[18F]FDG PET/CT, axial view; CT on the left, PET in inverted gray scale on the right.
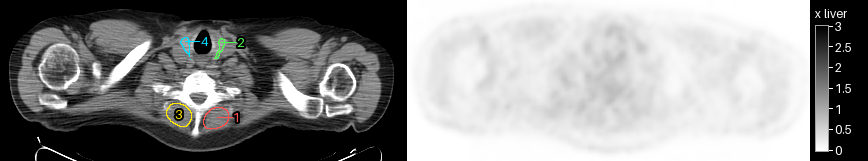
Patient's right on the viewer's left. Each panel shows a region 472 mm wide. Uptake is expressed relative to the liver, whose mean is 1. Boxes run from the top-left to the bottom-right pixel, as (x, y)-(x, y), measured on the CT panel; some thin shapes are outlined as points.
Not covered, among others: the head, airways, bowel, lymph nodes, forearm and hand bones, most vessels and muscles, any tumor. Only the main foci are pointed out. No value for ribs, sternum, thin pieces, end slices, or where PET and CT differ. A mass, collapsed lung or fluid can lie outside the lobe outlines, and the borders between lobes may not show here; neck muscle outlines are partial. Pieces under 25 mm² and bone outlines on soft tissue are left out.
Level of the lower cervical spine.
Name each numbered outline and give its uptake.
1: left paraspinal muscles (part), about 0.4 x liver
2: left lobe of the thyroid
3: right paraspinal muscles (part), about 0.5 x liver
4: right lobe of the thyroid
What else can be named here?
Left clavicle: (280, 76)-(322, 112)
Right clavicle: outline (147, 42) (144, 52) (117, 81) (99, 92) (89, 89) (88, 84) (98, 85) (106, 80) (134, 49)
Left humerus: (321, 63)-(355, 101); about 0.1 x liver
Right humerus: (39, 44)-(79, 90); about 0.1 x liver
Left scapula: (326, 101)-(350, 115)
Right scapula: (40, 93)-(65, 107) and (94, 69)-(101, 84)
Vertebrae (parts of three levels): (185, 71)-(212, 86) and outline (185, 84) (196, 87) (212, 85) (216, 93) (229, 93) (233, 97) (220, 100) (203, 112) (196, 135) (192, 134) (196, 124) (194, 110) (177, 98) (164, 96) (166, 91) (182, 91) and (164, 103)-(169, 108)
Right rib: (154, 85)-(169, 92)
Left rib: (227, 88)-(238, 94)